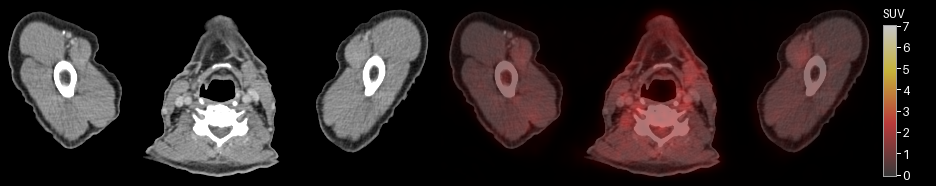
FDG PET/CT, axial view; left: CT; right: fused PET/CT.
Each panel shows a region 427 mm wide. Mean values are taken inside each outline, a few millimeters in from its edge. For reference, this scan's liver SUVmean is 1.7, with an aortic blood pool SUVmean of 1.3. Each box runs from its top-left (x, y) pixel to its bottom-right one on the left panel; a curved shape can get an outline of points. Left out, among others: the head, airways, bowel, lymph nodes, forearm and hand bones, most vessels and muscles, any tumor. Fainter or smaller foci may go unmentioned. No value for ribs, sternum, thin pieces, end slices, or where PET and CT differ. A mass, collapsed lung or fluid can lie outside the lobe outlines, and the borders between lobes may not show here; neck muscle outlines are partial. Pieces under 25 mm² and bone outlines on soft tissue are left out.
Middle of the neck.
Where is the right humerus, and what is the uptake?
At (54, 60) to (76, 97); mean SUV 0.9.
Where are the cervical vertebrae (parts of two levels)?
At (215, 105) to (226, 109) and (193, 105) to (246, 144).
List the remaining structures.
Left humerus: (363, 54) to (384, 95); mean SUV 0.7